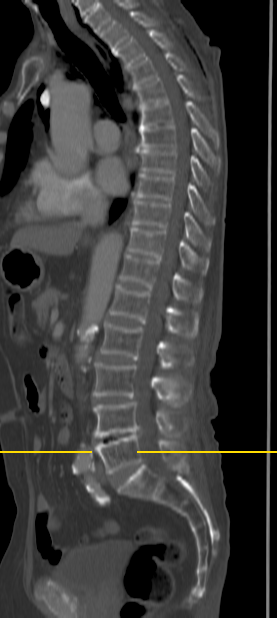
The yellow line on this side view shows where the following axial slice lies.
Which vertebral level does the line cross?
The slice is at L5.
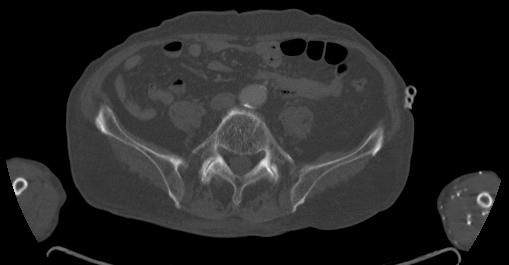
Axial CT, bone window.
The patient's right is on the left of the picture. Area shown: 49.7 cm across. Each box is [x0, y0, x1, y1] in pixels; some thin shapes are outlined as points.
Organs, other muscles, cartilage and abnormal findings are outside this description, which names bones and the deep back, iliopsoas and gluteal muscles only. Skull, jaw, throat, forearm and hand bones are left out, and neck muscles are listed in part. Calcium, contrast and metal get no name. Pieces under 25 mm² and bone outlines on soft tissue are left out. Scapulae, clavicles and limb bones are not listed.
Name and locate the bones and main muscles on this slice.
L5: outline 232,110 248,111 259,117 274,141 291,157 291,161 282,163 271,158 267,166 276,181 261,178 246,184 237,204 232,200 234,185 230,181 219,175 212,176 207,183 201,181 209,165 217,160 217,154 211,150 202,155 192,152. Left pelvic bone at outline 378,125 384,127 384,141 374,155 360,156 321,175 302,203 292,210 289,193 304,165 322,164 353,153. Right pelvic bone: outline 101,104 108,105 113,111 117,124 127,136 157,153 176,156 183,184 179,207 169,195 158,168 143,153 98,129 95,116. The sacrum is at [177, 156, 188, 167]. The left paraspinal muscles are at [244, 188, 287, 221]. Right paraspinal muscles: [188, 182, 230, 218]. Left gluteus medius: outline 365,156 370,157 370,163 359,175 331,189 312,193 326,174. Right gluteus medius at outline 109,139 145,157 156,168 162,184 155,186 118,160 107,147. Left psoas muscle at [281, 107, 311, 136]. Right psoas muscle: [171, 101, 203, 130].